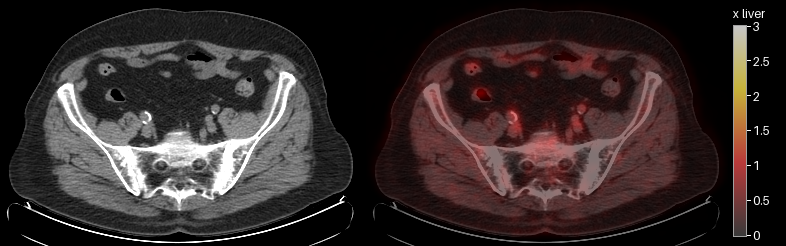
18F-FDG PET/CT, axial slice; CT on the left, PET fused with CT on the right.
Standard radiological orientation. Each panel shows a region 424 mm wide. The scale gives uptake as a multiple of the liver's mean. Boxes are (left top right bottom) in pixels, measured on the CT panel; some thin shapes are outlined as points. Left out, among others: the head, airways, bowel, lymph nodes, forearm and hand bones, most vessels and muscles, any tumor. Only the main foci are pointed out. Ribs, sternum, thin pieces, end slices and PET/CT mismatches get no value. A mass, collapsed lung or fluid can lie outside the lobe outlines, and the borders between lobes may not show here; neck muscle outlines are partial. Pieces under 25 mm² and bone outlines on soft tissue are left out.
Pelvic level.
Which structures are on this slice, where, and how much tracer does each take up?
The left iliac artery is at (211 105 218 113). Right iliac artery: (140 111 150 123). The left iliac vein is at (206 122 216 132). Right iliac vein at (142 125 152 137). The left deep back muscles are at (186 197 206 211), mean uptake 0.3 times the liver's. The right deep back muscles are at (148 194 173 210), mean uptake 0.3 times the liver's. Left gluteus maximus (219 155 308 212): mean uptake 0.3 times the liver's. Right gluteus maximus, (54 165 142 214), mean uptake 0.3 times the liver's. The left gluteus medius is at outline 298,92 305,95 309,110 309,127 304,142 276,162 254,173 246,173 248,165 268,141 291,119 294,98, mean uptake 0.3 times the liver's. The right gluteus medius is at (44 110 113 177), mean uptake 0.3 times the liver's. The left gluteus minimus is at outline 288,105 290,105 290,112 283,126 261,144 261,139 279,120. The right gluteus minimus is at outline 62,112 87,136 93,146 64,123. Left iliopsoas (218 84 277 138): mean uptake 0.2 times the liver's. Right iliopsoas (81 108 140 144): mean uptake 0.3 times the liver's. Left ilium outline 281,72 294,78 281,116 254,145 231,187 219,193 218,186 229,142 252,136 269,117 277,97: mean uptake 0.2 times the liver's. The right ilium is at outline 67,83 72,84 78,111 88,127 107,143 128,147 131,165 140,179 138,194 126,188 107,154 70,119 57,93, mean uptake 0.3 times the liver's. Sacrum (129 132 229 204): mean uptake 0.2 times the liver's.